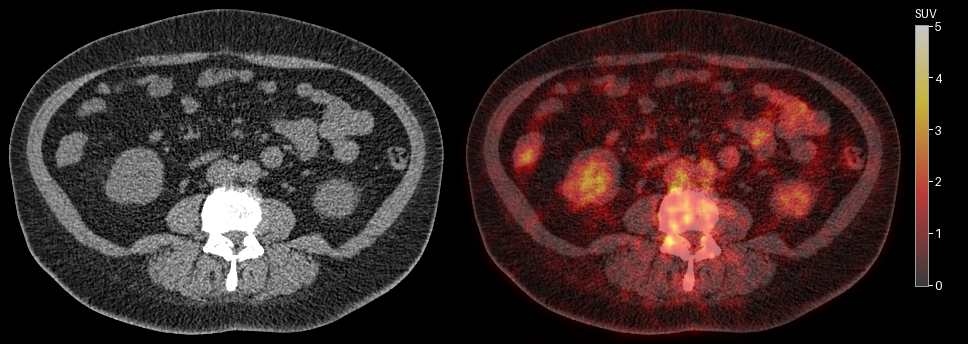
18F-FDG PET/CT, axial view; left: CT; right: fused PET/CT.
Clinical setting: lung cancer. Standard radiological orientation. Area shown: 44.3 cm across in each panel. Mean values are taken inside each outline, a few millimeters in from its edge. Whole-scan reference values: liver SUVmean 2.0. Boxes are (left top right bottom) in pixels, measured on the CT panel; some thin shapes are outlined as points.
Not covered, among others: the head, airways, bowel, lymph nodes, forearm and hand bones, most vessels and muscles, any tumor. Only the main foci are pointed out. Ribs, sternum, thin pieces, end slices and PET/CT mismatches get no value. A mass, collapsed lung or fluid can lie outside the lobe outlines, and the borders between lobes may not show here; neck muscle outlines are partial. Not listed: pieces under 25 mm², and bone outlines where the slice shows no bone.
Abdomen.
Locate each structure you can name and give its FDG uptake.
| Structure | Location | Uptake |
|---|---|---|
| left kidney | (314 180 356 216) | SUVmean 2.0, similar to the liver |
| right kidney | (106 147 162 202) | SUVmean 2.0, similar to the liver |
| aorta | (240 161 261 180) | SUVmean 2.1, similar to the liver |
| inferior vena cava | (206 160 237 183) | SUVmean 2.1, similar to the liver |
| left deep back muscles | (242 249 311 297) | SUVmean 0.8 |
| right deep back muscles | (151 246 224 299) | SUVmean 0.8 |
| left psoas | (268 200 293 237) | SUVmean 1.0 |
| right psoas | (168 195 201 232) | SUVmean 0.8 |
| vertebrae (parts of two levels) | (203 190 261 251) and (243 235 262 254) and (212 244 230 259) and (238 247 256 259) and (226 257 236 289) | SUVmean 2.3 |